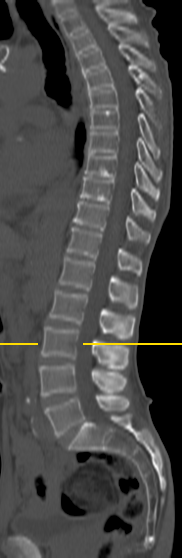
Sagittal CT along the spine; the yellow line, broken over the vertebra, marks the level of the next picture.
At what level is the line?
Level: L3.
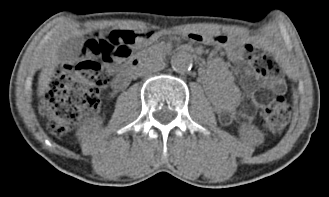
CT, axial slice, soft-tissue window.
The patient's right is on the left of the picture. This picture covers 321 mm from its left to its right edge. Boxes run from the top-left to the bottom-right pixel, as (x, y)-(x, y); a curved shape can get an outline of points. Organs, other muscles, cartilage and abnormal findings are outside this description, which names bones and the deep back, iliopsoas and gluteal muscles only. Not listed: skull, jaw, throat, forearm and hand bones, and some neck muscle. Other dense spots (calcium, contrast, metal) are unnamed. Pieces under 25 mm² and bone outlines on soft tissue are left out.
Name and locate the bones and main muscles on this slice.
Structures:
Part of L2: (149, 131)-(155, 136)
L3 vertebra: outline (156, 76) (176, 77) (185, 83) (188, 116) (204, 130) (180, 129) (174, 125) (168, 130) (165, 150) (162, 131) (156, 125) (147, 130) (131, 127) (119, 132) (139, 118) (143, 109) (143, 83)
Left deep back muscles: (171, 134)-(231, 178)
Right deep back muscles: (94, 134)-(161, 176)
Left psoas: (191, 83)-(215, 124)
Right psoas: (112, 85)-(138, 122)